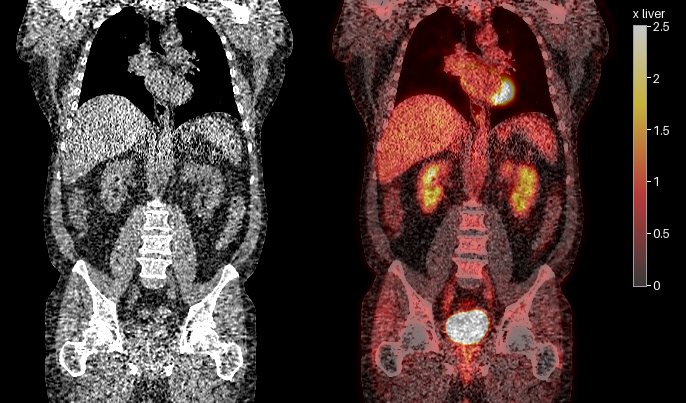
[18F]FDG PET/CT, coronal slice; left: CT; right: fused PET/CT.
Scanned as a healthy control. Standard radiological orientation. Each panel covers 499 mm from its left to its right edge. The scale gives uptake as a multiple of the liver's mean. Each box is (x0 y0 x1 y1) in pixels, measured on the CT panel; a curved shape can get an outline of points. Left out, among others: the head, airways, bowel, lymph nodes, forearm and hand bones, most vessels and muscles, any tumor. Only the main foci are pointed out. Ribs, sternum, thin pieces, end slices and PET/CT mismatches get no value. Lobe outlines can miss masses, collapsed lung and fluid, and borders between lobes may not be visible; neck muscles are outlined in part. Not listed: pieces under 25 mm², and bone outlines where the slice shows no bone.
The plane lies in the middle of the trunk.
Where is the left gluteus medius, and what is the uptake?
At (224 280 241 338); mean uptake 0.4 times the liver's.
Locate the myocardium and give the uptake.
At (184 85 189 94); peak above 2.5 times the liver's mean, the top of the scale.
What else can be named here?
Right inferior pubic (ischiopubic) ramus and ischium: (128 362 136 374)
Right gluteus maximus: (74 391 84 402)
Left kidney: (181 161 223 219); mean uptake 1.2 times the liver's
Right humerus: (51 0 65 9)
Left adrenal gland: (180 148 185 153)
Right gluteus medius: (57 274 82 342); mean uptake 0.6 times the liver's
Right kidney: (101 161 133 213); mean uptake 1.5 times the liver's
Left atrium: (146 69 180 99); mean uptake 0.9 times the liver's
Right middle lobe: (84 67 135 80)
Left femur: (189 327 241 380); mean uptake 0.2 times the liver's
Left scapula: (220 0 248 24); mean uptake 0.5 times the liver's
Right ilium and acetabulum: outline 79,259 84,261 88,276 93,283 114,302 117,330 121,337 121,352 108,351 114,339 100,327 90,327 89,321 94,313 93,297 84,278 76,270 73,270 76,261; mean uptake 0.5 times the liver's
Right iliac vein: (132 284 135 291)
Pulmonary artery: (131 56 155 68) and (170 48 183 59); mean uptake 0.9 times the liver's
Left ilium and acetabulum: outline 227,264 234,268 238,276 228,280 215,297 215,302 211,309 211,320 215,324 213,330 198,330 191,336 188,333 186,340 191,344 194,352 181,354 181,334 183,333 190,306 214,289 220,279 223,268; mean uptake 0.5 times the liver's
Right upper lobe: (85 9 142 71); mean uptake 0.2 times the liver's
Left inferior pubic (ischiopubic) ramus and ischium: (165 363 173 376)
Right femur: (59 325 112 376); mean uptake 0.2 times the liver's
Left lower lobe: (175 85 240 129); mean uptake 0.2 times the liver's
Right ribs: (108 7 119 14) and (94 21 100 27) and (85 41 91 47) and (81 57 86 63) and (78 73 82 78) and (74 88 79 94) and (71 101 76 109) and (67 119 70 128) and (61 142 63 148) and (57 173 59 178)
Left iliac vein: (167 273 174 291)
Left ribs: (185 3 196 8) and (207 16 215 22) and (220 35 225 41) and (226 51 230 58) and (230 69 234 75) and (233 85 237 93) and (237 103 241 112) and (242 120 248 129) and (249 144 251 151) and (250 176 253 182)
Left gluteus maximus: (216 388 229 402); mean uptake 0.2 times the liver's
Aorta: (154 125 170 185) and (162 34 179 46); mean uptake 0.8 times the liver's
Stomach: (181 132 193 143)
Spleen: (190 119 240 165); mean uptake 0.7 times the liver's
Vertebrae (parts of five levels): (148 1 161 11) and (146 195 164 206) and (140 211 170 229) and (139 234 171 254) and (136 258 170 277); mean uptake 0.7 times the liver's
Inferior vena cava: (135 141 142 153) and (141 130 144 137)
Left gluteus minimus: (214 292 227 339); mean uptake 0.3 times the liver's
Right iliopsoas: (89 207 141 299); mean uptake 0.2 times the liver's
Urinary bladder: (136 324 164 336); peak above 2.5 times the liver's mean, the top of the scale
Sacrum: (144 284 162 288)
Right scapula: (59 0 91 20); mean uptake 0.6 times the liver's
Right lower lobe: (78 76 153 121); mean uptake 0.3 times the liver's
Liver: (62 95 144 185); here 1.0 times the whole liver's mean
Right gluteus minimus: outline 81,284 88,287 91,292 92,313 81,333 71,340 82,320; mean uptake 0.3 times the liver's
Left iliopsoas: outline 175,205 179,207 182,214 193,248 193,283 203,283 209,280 217,270 220,270 219,279 213,289 193,304 190,304 185,299 172,267 173,251 171,240 174,230 169,223 169,214; mean uptake 0.2 times the liver's
Left upper lobe: (176 9 232 91); mean uptake 0.2 times the liver's
Increased uptake in or close to the urinary bladder lies at (130 311 171 343); peak above 2.5 times the liver's mean, the top of the scale. Increased uptake in or close to the right kidney lies at (111 169 117 182) and (111 199 113 203); brightest of these: peak above 2.5 times the liver's mean, the top of the scale. The bladder's uptake reaches beyond its CT outline.